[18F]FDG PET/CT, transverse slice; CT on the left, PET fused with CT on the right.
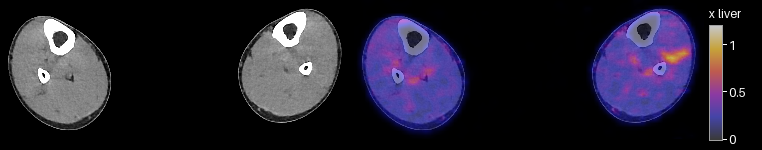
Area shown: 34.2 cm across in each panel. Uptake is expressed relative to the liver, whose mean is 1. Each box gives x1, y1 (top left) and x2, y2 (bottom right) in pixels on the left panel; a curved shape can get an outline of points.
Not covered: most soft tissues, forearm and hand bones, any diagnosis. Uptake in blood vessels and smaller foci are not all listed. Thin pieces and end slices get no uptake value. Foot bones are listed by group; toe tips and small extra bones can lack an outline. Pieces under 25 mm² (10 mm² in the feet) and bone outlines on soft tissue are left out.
The slice passes through the lower legs.
| Structure | Location | Uptake |
|---|---|---|
| left fibula | x1=299 y1=62 x2=312 y2=74 | - |
| right fibula | x1=38 y1=68 x2=50 y2=84 | - |
| left tibia | x1=272 y1=11 x2=306 y2=47 | mean uptake 0.1 times the liver's |
| right tibia | x1=43 y1=19 x2=74 y2=54 | mean uptake 0.1 times the liver's |